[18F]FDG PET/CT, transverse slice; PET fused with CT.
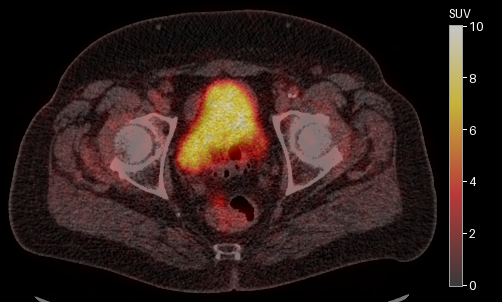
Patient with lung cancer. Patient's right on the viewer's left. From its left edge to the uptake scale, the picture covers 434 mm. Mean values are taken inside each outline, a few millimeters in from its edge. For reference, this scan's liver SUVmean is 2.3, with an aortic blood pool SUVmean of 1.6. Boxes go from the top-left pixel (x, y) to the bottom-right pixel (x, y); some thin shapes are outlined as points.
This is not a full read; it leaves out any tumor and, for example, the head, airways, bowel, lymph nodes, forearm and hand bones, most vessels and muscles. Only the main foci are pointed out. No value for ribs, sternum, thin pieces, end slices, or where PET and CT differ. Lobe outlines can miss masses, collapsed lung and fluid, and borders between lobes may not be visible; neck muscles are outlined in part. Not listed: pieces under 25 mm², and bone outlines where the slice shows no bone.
Pelvis.
Anatomy and uptake:
- Urinary bladder: (179, 80) to (262, 168); peak SUV 9.5 in this picture
- Left external iliac or femoral artery: (288, 86) to (299, 97)
- Right external iliac or femoral artery: (148, 89) to (158, 99)
- Left external iliac or femoral vein: (276, 94) to (290, 111)
- Right external iliac or femoral vein: (154, 97) to (170, 113)
- Left gluteus maximus: (257, 175) to (398, 263); SUVmean 0.6
- Right gluteus maximus: (51, 187) to (201, 270); SUVmean 0.6
- Left gluteus medius: (356, 127) to (387, 179); SUVmean 0.9
- Right gluteus medius: (52, 140) to (91, 186); SUVmean 0.9
- Left gluteus minimus: (342, 117) to (364, 169); SUVmean 1.0
- Right gluteus minimus: outline (85, 141) (98, 165) (108, 170) (116, 178) (116, 182) (100, 179) (86, 168) (82, 157)
- Left iliopsoas: (296, 83) to (341, 111); SUVmean 0.9
- Right iliopsoas: (105, 87) to (148, 113); SUVmean 0.9
- Left ilium and acetabulum: (273, 110) to (341, 194); SUVmean 0.9
- Right ilium and acetabulum: (116, 114) to (176, 199); SUVmean 0.9
- Coccyx or lowest sacrum: (214, 243) to (241, 259)
- Left femur: (301, 126) to (331, 155); SUVmean 0.6
- Right femur: (113, 126) to (150, 162); SUVmean 0.6